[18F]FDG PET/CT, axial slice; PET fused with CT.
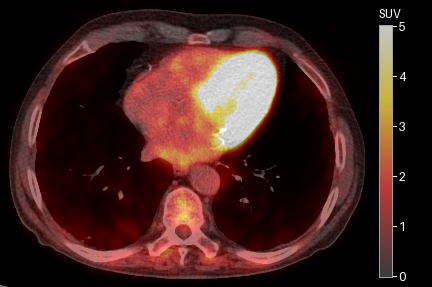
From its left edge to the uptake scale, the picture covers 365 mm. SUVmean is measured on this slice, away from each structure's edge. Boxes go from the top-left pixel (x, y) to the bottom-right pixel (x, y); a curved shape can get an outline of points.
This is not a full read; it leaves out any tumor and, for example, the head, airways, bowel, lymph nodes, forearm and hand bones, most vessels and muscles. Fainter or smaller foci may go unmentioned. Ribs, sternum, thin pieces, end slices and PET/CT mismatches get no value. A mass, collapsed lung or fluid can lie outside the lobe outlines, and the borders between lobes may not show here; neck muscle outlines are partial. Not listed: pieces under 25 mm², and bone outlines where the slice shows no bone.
Chest.
Left lower lobe (213, 122) to (333, 249): SUVmean about 0.3. Right lower lobe (36, 133) to (172, 248): SUVmean about 0.5. Right middle lobe, (37, 42) to (145, 148), SUVmean about 0.3. Left upper lobe, (246, 59) to (327, 143), SUVmean about 0.2. The myocardium is at outline (248, 53) (267, 56) (276, 65) (281, 79) (278, 97) (269, 117) (255, 134) (239, 143) (228, 144) (225, 139) (244, 129) (265, 104) (273, 80) (268, 65) (262, 61) (246, 61) (212, 97) (204, 100) (190, 98) (220, 68), over SUV 5, where the scale ends. Left atrium, (150, 119) to (222, 161), SUVmean about 2.1. The right atrium is at (123, 72) to (175, 134), SUVmean about 1.4. The left ventricle is at (185, 61) to (272, 138), over SUV 5, where the scale ends. Right ventricle, (157, 47) to (247, 98), SUVmean about 2.1. The aorta is at (191, 165) to (219, 194), SUVmean about 1.3. Left deep back muscles (188, 250) to (229, 268): SUVmean about 1.3. Right deep back muscles (136, 249) to (178, 266): SUVmean about 1.7. The sternum is at (189, 35) to (209, 43). The vertebrae (parts of two levels) are at (150, 189) to (218, 257) and (179, 247) to (185, 261), SUVmean about 2.0. Right ribs: (63, 50) to (79, 63) and (29, 107) to (41, 146) and (28, 170) to (41, 209) and (66, 244) to (133, 261). The left ribs are at outline (305, 62) (321, 76) (329, 90) (329, 98) (323, 97) (317, 85) (300, 67) (304, 67) and (336, 133) to (344, 171) and (319, 189) to (336, 228) and (237, 247) to (296, 263).